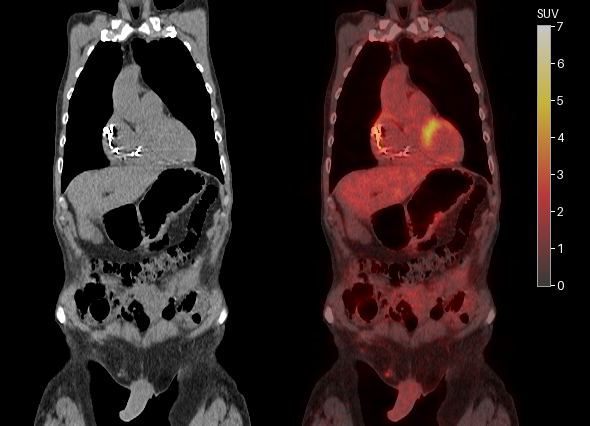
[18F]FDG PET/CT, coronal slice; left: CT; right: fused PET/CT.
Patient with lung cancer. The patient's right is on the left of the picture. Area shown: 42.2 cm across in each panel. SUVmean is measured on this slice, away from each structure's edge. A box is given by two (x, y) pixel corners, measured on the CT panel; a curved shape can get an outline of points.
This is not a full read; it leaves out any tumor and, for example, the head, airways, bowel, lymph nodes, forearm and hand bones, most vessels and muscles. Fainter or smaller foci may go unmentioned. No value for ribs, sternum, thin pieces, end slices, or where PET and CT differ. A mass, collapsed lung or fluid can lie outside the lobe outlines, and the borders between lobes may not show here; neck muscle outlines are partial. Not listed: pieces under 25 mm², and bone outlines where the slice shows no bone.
The plane lies in the front part of the trunk.
Gallbladder at (91, 236)-(100, 243). The liver is at (67, 165)-(164, 239), mean SUV 2.0. The lower lobe of the left lung is at (199, 165)-(222, 181). The lower lobe of the right lung is at (62, 173)-(76, 190). Middle lobe of the right lung (62, 113)-(110, 174): mean SUV 0.3. Upper lobe of the left lung (132, 38)-(218, 164): mean SUV 0.3. Upper lobe of the right lung (69, 41)-(120, 113): mean SUV 0.3. Stomach with its contents, outline (169, 167) (174, 169) (188, 167) (200, 173) (205, 180) (200, 192) (193, 197) (190, 204) (168, 221) (164, 234) (156, 239) (144, 241) (131, 249) (121, 249) (114, 245) (110, 241) (107, 231) (112, 229) (113, 231) (116, 229) (118, 231) (136, 231) (144, 226) (143, 216) (147, 216) (151, 210) (159, 205) (154, 200) (144, 200) (140, 203) (150, 189) (154, 178), mean SUV 0.6. Heart muscle, outline (164, 118) (176, 118) (186, 124) (193, 133) (197, 143) (197, 153) (192, 160) (172, 162) (171, 160) (163, 159) (154, 149) (152, 131) (156, 124), mean SUV 3.4. Right atrium (107, 111)-(129, 153): mean SUV 2.3. The left ventricle is at (163, 124)-(193, 159), mean SUV 2.0. Right ventricle (121, 109)-(164, 162): mean SUV 1.9. Aorta (112, 68)-(141, 123): mean SUV 1.8. Pulmonary artery, (141, 90)-(161, 110), mean SUV 1.7. Left iliac bone: (219, 312)-(225, 322). Right iliac bone: (57, 308)-(63, 322). The left clavicle is at (149, 17)-(159, 31), mean SUV 0.9. Right clavicle at (112, 19)-(120, 29). The sternum is at (116, 24)-(130, 38) and (140, 23)-(149, 33). Right ribs: (101, 30)-(108, 40) and (88, 47)-(94, 55) and (76, 68)-(81, 76) and (67, 88)-(73, 98) and (62, 114)-(67, 123) and (60, 137)-(64, 145) and (58, 158)-(62, 172). Left ribs: (166, 26)-(175, 37) and (184, 43)-(189, 50) and (196, 64)-(201, 72) and (205, 84)-(211, 93) and (211, 109)-(215, 119) and (215, 133)-(220, 142) and (220, 156)-(225, 174).